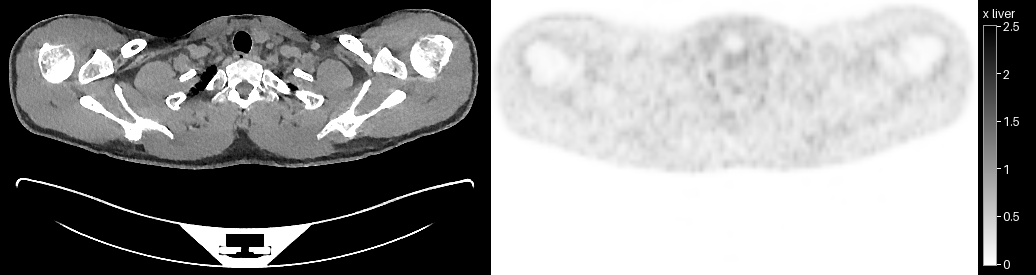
FDG PET/CT, axial slice; CT on the left, PET in inverted gray scale on the right.
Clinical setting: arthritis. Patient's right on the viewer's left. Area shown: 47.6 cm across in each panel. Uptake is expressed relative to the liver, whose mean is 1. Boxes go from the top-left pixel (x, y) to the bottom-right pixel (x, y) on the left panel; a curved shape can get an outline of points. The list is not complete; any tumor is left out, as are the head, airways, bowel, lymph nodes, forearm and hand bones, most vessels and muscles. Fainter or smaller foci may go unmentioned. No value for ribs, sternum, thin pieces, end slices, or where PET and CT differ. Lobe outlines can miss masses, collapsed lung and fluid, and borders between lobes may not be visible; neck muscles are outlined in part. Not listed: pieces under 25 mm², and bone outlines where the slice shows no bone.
Level of the thoracic inlet.
[{"structure": "left upper lobe", "location": "(279, 68) to (301, 96)"}, {"structure": "right upper lobe", "location": "(187, 63) to (217, 96)"}, {"structure": "left thyroid lobe", "location": "(250, 28) to (267, 43)"}, {"structure": "left deep back muscles", "location": "(247, 101) to (279, 131)", "uptake": "mean uptake 0.3 times the liver's"}, {"structure": "right deep back muscles", "location": "(206, 101) to (239, 133)", "uptake": "mean uptake 0.4 times the liver's"}, {"structure": "left clavicle", "location": "outline (339, 33) (352, 34) (358, 39) (364, 52) (372, 57) (372, 61) (365, 61) (358, 53) (340, 43) (337, 38)", "uptake": "mean uptake 0.2 times the liver's"}, {"structure": "right clavicle", "location": "(122, 37) to (147, 55)"}, {"structure": "left humerus", "location": "(408, 34) to (455, 79)", "uptake": "mean uptake 0.1 times the liver's"}, {"structure": "right humerus", "location": "(36, 39) to (77, 86)", "uptake": "mean uptake 0.1 times the liver's"}, {"structure": "left scapula", "location": "outline (368, 82) (372, 83) (372, 90) (361, 105) (362, 110) (378, 105) (393, 90) (402, 91) (406, 96) (402, 101) (368, 116) (350, 135) (328, 133) (319, 138) (328, 123) (353, 107) and (371, 45) to (409, 81)", "uptake": "mean uptake 0.3 times the liver's"}, {"structure": "right scapula", "location": "outline (113, 87) (120, 90) (124, 105) (133, 114) (164, 126) (172, 138) (161, 132) (148, 132) (143, 138) (132, 138) (120, 122) (85, 107) (79, 101) (87, 94) (95, 94) (105, 105) (111, 106) (115, 102) (110, 93) and (76, 47) to (114, 86)", "uptake": "mean uptake 0.3 times the liver's"}, {"structure": "vertebrae (parts of two levels)", "location": "(227, 60) to (263, 76) and (215, 76) to (276, 110)", "uptake": "mean uptake 0.4 times the liver's"}, {"structure": "right ribs", "location": "(180, 69) to (196, 80) and (202, 71) to (226, 91) and (166, 92) to (190, 108)"}, {"structure": "left ribs", "location": "(292, 69) to (312, 80) and outline (264, 73) (272, 74) (296, 91) (322, 95) (322, 104) (306, 108) (272, 86) (266, 86) (262, 81)"}]